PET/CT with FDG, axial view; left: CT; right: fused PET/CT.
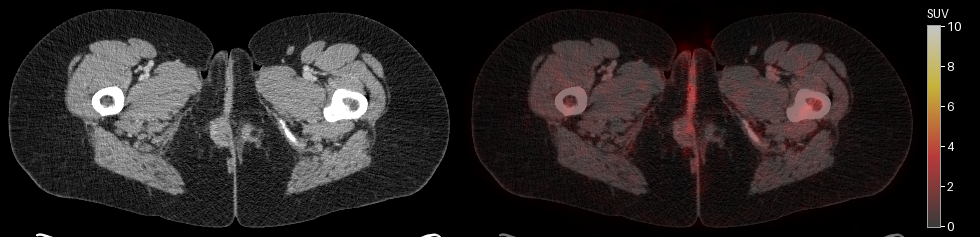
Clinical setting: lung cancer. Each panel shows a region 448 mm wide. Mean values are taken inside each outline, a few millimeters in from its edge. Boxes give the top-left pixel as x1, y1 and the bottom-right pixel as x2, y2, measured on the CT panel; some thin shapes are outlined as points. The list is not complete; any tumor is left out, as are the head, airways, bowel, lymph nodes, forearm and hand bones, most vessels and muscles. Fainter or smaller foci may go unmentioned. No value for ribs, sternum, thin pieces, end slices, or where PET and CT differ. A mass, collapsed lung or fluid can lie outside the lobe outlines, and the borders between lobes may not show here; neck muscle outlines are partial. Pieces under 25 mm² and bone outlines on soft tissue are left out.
The slice passes through the pelvis.
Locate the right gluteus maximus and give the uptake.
At x1=92 y1=130 x2=179 y2=189; SUVmean 0.5.
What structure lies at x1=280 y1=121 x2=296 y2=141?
Left ischium.
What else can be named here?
Right femur: x1=92 y1=86 x2=123 y2=115; SUVmean 1.1
Left femur: x1=324 y1=89 x2=367 y2=121; SUVmean 1.7
Left gluteus maximus: x1=292 y1=132 x2=370 y2=191; SUVmean 0.5